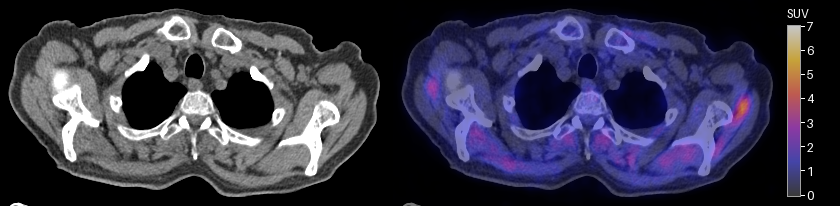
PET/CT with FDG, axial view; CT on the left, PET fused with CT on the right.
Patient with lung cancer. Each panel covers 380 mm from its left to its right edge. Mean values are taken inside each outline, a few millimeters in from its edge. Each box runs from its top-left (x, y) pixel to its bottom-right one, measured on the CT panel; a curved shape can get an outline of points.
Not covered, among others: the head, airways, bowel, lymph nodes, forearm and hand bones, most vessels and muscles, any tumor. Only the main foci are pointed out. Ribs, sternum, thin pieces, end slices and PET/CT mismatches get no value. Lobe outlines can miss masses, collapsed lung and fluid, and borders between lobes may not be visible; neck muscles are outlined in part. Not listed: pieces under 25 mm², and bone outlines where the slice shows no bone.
Level of the thoracic inlet.
Left upper lobe (214, 73) to (271, 127): SUVmean 0.5. The right upper lobe is at (123, 64) to (185, 128), SUVmean 0.4. Left thyroid lobe at (205, 50) to (214, 60). The left deep back muscles are at (198, 135) to (222, 159), SUVmean 1.7. Right deep back muscles (160, 132) to (188, 156): SUVmean 1.6. Left clavicle (211, 28) to (242, 52): SUVmean 1.4. Right clavicle, (158, 17) to (190, 40), SUVmean 1.3. The right humerus is at (50, 68) to (75, 94). Left scapula, outline (321, 100) (334, 104) (339, 118) (320, 131) (322, 150) (317, 168) (313, 174) (308, 174) (306, 169) (311, 152) (306, 144) (278, 146) (282, 140) (302, 130), SUVmean 1.0. Right scapula, outline (75, 85) (80, 89) (83, 104) (99, 122) (95, 126) (82, 122) (77, 125) (72, 136) (75, 158) (71, 160) (65, 155) (61, 137) (61, 130) (70, 120) (70, 115) (58, 107) (52, 97), SUVmean 1.1. Vertebrae (parts of two levels), (181, 90) to (213, 114) and (161, 116) to (188, 139) and (201, 118) to (210, 128) and (209, 127) to (227, 143) and (192, 136) to (196, 157), SUVmean 1.4. The right ribs are at (126, 55) to (148, 77) and (111, 96) to (122, 111) and outline (170, 118) (172, 118) (160, 133) (140, 139) (131, 139) (118, 129) (120, 126) (134, 130) (152, 129). The left ribs are at (251, 67) to (271, 88) and (271, 109) to (283, 125) and outline (218, 120) (234, 132) (259, 140) (259, 142) (249, 145) (229, 139).
Focal uptake at the level of the lower neck or upper chest, 15 cm left of the midline, next to the left scapula, at (339, 97) to (356, 123): peak SUV 4.9 in this picture. Focal uptake at the level of the lower neck or upper chest, 15 cm right of the midline, at (35, 83) to (42, 94): peak SUV 3.0 in this picture.